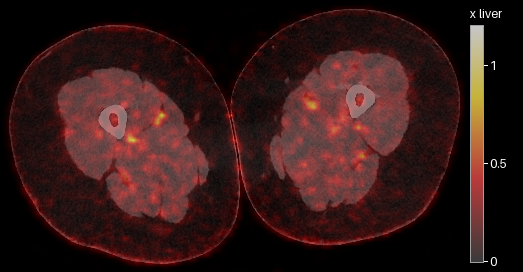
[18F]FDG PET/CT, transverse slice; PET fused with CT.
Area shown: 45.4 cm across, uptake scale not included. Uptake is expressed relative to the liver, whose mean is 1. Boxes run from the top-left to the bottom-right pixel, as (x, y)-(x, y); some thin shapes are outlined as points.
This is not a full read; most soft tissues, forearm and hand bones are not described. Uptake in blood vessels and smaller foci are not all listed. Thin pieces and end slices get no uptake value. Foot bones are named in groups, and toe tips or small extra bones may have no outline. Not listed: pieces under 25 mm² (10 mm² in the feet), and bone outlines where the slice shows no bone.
Thighs.
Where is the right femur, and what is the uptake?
At (99, 103)-(127, 137); mean uptake 0.2 times the liver's.
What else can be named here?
Left femur: (346, 83)-(376, 116); mean uptake 0.2 times the liver's